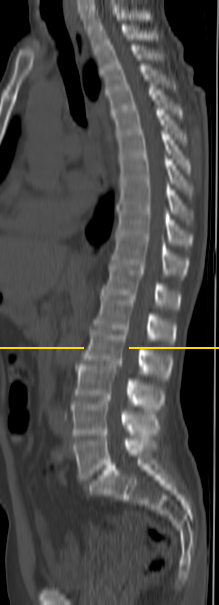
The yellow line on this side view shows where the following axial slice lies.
The line runs through the body of L2.
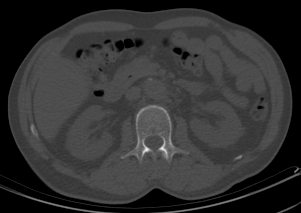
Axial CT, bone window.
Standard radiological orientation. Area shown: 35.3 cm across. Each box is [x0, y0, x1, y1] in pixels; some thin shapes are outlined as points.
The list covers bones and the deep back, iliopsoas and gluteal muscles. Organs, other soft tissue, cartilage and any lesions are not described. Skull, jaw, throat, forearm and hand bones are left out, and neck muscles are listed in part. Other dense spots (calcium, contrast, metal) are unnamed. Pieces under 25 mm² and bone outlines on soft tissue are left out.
[{"structure": "L2 vertebra", "location": "outline 150,106 158,107 166,113 171,128 170,142 187,153 175,152 168,161 165,152 158,150 163,139 155,134 144,139 143,143 152,151 145,152 140,161 134,154 121,157 135,148 138,142 138,113"}, {"structure": "right 11th rib", "location": "[31, 125, 36, 135]"}, {"structure": "left deep back muscles", "location": "[160, 156, 218, 188]"}, {"structure": "right deep back muscles", "location": "[93, 159, 151, 192]"}, {"structure": "left psoas", "location": "[175, 118, 188, 144]"}, {"structure": "right psoas", "location": "[122, 121, 133, 147]"}]